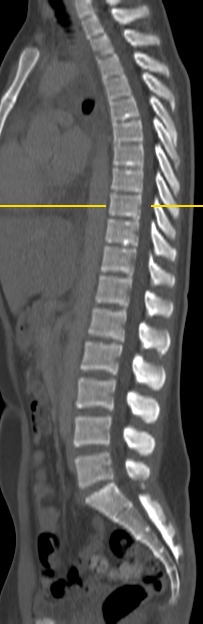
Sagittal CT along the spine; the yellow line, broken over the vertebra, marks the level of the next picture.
Level: T9.
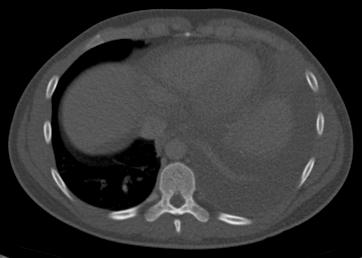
Transverse CT slice, bone window.
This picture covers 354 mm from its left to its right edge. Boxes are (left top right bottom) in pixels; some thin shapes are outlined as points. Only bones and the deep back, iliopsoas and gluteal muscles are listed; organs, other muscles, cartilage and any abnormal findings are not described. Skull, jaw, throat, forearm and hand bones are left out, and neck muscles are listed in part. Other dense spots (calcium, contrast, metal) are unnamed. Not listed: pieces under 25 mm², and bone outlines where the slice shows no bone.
On this slice:
- Part of T8: (174 219 180 230)
- T9 vertebra: (145 162 207 221)
- Left 6th rib: (307 71 317 92)
- Left 7th rib: (316 113 323 135)
- Left 8th rib: (298 159 314 187)
- Left 9th rib: (217 213 249 224)
- Right 5th rib: (84 34 103 50)
- Right 6th rib: (47 76 56 98)
- Right 7th rib: (44 122 50 142)
- Right 8th rib: (51 170 72 199)
- Right 9th rib: (110 207 139 218) and (147 194 157 202)
- Left deep back muscles: (182 216 227 238)
- Right deep back muscles: (130 216 173 235)